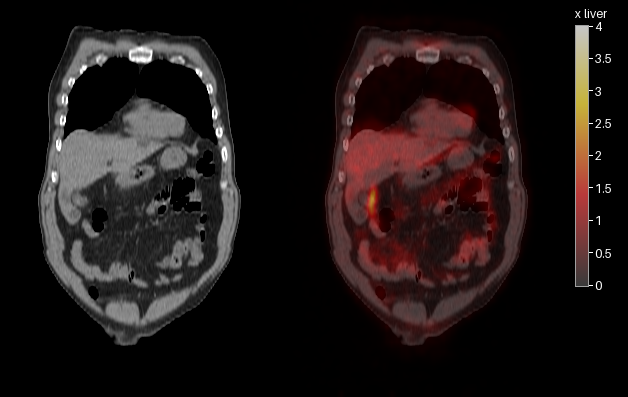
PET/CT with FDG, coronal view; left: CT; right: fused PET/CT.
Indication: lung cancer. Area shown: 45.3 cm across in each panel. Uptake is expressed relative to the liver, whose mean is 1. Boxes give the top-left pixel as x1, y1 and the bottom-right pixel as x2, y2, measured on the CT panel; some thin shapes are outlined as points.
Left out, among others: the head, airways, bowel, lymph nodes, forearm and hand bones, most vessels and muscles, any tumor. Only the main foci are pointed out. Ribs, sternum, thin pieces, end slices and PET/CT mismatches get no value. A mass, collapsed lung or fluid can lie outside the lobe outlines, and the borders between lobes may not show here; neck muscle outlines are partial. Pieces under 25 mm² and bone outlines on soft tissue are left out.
The plane lies in the front part of the trunk.
| Structure | Location | Uptake |
|---|---|---|
| gallbladder | x1=73 y1=191 x2=85 y2=205 | - |
| liver | x1=58 y1=128 x2=162 y2=221 | mean uptake on this slice 0.8 times the whole liver's mean |
| right middle lobe | x1=65 y1=100 x2=124 y2=133 | mean uptake 0.2 times the liver's |
| left upper lobe | x1=137 y1=63 x2=215 y2=140 | mean uptake 0.2 times the liver's |
| right upper lobe | x1=69 y1=59 x2=138 y2=99 | mean uptake 0.2 times the liver's |
| stomach | x1=116 y1=166 x2=154 y2=187 and x1=160 y1=147 x2=186 y2=168 | mean uptake 0.4 times the liver's |
| myocardium | x1=162 y1=109 x2=186 y2=137 | - |
| left ventricle | x1=169 y1=116 x2=181 y2=130 | - |
| right ventricle | x1=125 y1=100 x2=168 y2=140 | mean uptake 0.6 times the liver's |
| sternum | x1=129 y1=47 x2=151 y2=62 | - |
| right ribs | x1=97 y1=56 x2=105 y2=62 and x1=80 y1=66 x2=86 y2=74 and x1=69 y1=78 x2=74 y2=87 and x1=62 y1=97 x2=67 y2=105 and x1=60 y1=116 x2=65 y2=124 and x1=56 y1=141 x2=60 y2=149 and x1=52 y1=172 x2=55 y2=174 | - |
| left ribs | x1=172 y1=56 x2=183 y2=65 and x1=196 y1=69 x2=201 y2=77 and x1=207 y1=84 x2=212 y2=93 and x1=212 y1=109 x2=216 y2=118 and x1=216 y1=128 x2=222 y2=137 and x1=222 y1=147 x2=226 y2=162 | - |
Further areas of uptake in the abdomen or pelvis: x1=83 y1=191 x2=87 y2=208; peak uptake 2.4 times the liver's mean.